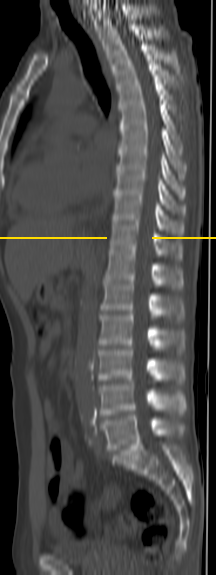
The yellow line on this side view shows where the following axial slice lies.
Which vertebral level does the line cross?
The line runs through the body of T11.
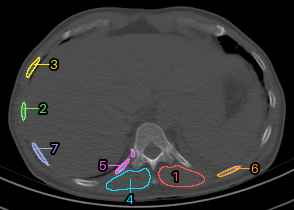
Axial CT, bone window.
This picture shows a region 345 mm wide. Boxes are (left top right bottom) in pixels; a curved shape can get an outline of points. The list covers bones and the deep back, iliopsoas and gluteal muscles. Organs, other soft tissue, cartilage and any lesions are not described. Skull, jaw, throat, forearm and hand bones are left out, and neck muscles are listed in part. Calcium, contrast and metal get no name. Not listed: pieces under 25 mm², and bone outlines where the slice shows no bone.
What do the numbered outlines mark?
1: left paraspinal muscles
2: right rib 8
3: right rib 7
4: right paraspinal muscles
5: right rib 11
6: left rib 10
7: right rib 9
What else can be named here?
T11: (132 122 173 169)
Left rib 7: (252 52 265 70)
Left rib 8: (269 91 275 107)
Left rib 9: (261 126 270 146)
Left rib 11: (169 145 190 166)
Right rib 10: (74 179 97 186)